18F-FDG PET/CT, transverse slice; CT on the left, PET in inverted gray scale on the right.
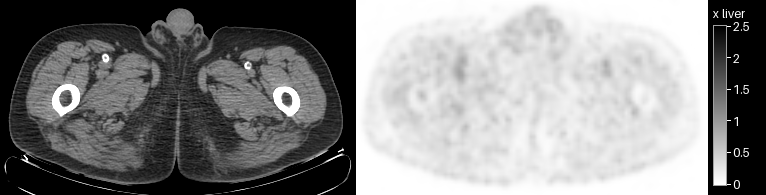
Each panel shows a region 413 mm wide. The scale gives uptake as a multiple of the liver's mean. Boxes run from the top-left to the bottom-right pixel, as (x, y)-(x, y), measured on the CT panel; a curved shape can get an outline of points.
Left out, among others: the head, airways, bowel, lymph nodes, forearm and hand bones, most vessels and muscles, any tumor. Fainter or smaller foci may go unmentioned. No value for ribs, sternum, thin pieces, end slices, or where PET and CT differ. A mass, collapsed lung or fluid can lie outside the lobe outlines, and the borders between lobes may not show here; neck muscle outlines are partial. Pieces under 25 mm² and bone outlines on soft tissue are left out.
Upper thighs.
Outlined structures:
Left gluteus maximus: (239, 125)-(298, 161); mean uptake 0.3 times the liver's
Right gluteus maximus: (50, 122)-(135, 168); mean uptake 0.3 times the liver's
Left femur: (273, 86)-(299, 115); mean uptake 0.1 times the liver's
Right femur: (52, 84)-(79, 115); mean uptake 0.3 times the liver's